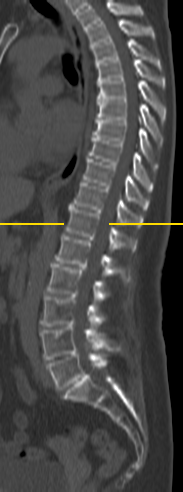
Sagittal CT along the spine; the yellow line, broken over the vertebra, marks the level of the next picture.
The line crosses the T12 vertebral body.
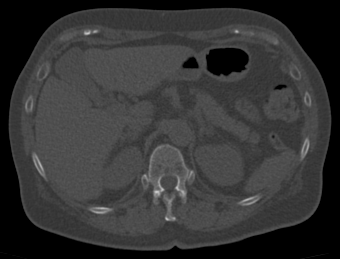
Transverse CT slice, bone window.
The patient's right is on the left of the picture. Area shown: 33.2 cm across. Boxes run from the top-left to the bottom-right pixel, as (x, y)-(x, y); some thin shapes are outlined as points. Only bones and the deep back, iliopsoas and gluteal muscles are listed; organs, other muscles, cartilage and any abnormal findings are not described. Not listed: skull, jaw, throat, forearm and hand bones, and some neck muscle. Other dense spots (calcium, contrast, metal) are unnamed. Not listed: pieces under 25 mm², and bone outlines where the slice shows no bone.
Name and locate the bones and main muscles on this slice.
Part of T11: (164, 195)-(174, 220). The T12 vertebra is at (148, 144)-(187, 202). Left 8th rib at (290, 63)-(300, 79). Left 9th rib: (304, 91)-(311, 105). The left 10th rib is at (301, 137)-(309, 159). Left 11th rib at (239, 194)-(261, 205). Left 12th rib: (189, 171)-(194, 182). The right 8th rib is at (38, 63)-(49, 79). The right 9th rib is at (25, 95)-(32, 111). Right 10th rib: (31, 151)-(44, 177). The right 11th rib is at (88, 206)-(110, 213). The right 12th rib is at (142, 175)-(148, 188). Left deep back muscles at (176, 198)-(237, 228). Right deep back muscles: (99, 200)-(163, 231).